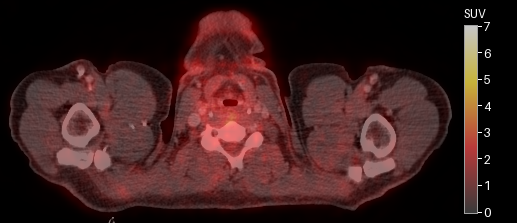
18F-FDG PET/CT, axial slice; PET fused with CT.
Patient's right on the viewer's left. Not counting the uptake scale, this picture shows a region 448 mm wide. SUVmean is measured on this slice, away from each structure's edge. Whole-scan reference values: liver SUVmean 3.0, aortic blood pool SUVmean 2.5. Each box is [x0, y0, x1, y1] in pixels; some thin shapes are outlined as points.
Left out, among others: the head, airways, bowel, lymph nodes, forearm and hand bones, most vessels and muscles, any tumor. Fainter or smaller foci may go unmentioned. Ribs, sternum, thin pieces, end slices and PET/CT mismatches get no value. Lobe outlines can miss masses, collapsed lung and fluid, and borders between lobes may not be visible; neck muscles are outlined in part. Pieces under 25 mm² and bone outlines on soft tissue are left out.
The slice passes through the middle of the neck.
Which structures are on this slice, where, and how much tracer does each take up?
| Structure | Location | Uptake |
|---|---|---|
| left clavicle | [346, 166, 361, 181] | - |
| right clavicle | [94, 149, 111, 169] | - |
| left humerus | [360, 114, 395, 160] | mean SUV 0.8 |
| right humerus | [61, 103, 99, 150] | mean SUV 0.9 |
| left scapula | [363, 158, 395, 177] | mean SUV 0.8 |
| right scapula | [57, 147, 94, 169] | mean SUV 0.9 |
| cervical vertebrae (parts of two levels) | [217, 122, 244, 139] and [202, 125, 211, 135] and [246, 133, 262, 143] and [202, 134, 216, 141] and outline 257,140 261,140 261,144 249,147 242,154 241,167 232,167 224,153 216,149 206,149 202,144 202,142 208,144 216,142 229,156 234,157 238,156 243,148 251,142 | mean SUV 2.2 |